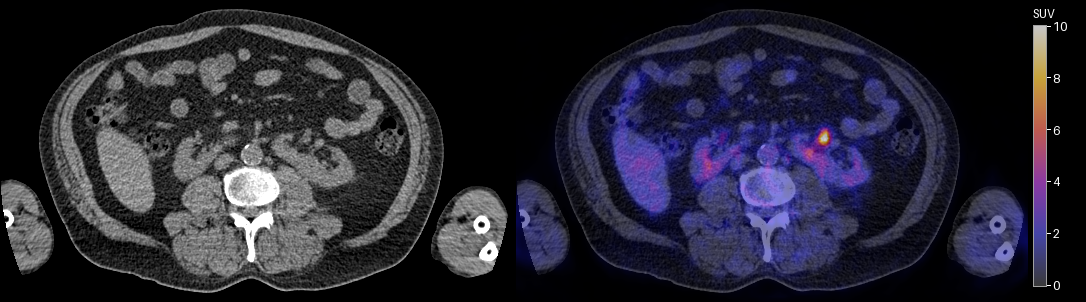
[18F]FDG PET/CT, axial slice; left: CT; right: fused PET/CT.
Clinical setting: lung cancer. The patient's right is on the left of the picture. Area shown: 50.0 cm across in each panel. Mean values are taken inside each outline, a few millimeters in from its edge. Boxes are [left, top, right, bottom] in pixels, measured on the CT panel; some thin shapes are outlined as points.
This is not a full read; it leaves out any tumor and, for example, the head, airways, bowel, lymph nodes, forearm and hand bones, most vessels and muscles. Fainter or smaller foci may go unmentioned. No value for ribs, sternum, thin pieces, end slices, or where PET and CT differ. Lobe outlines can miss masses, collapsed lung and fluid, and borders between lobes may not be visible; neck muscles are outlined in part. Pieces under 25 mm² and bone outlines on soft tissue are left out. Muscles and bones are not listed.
The slice passes through the abdomen.
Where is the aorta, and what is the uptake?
At [240, 143, 262, 165]; SUVmean 2.4.
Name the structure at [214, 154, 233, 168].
Inferior vena cava.
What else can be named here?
Left kidney: [295, 148, 353, 187]; SUVmean 2.6
Liver: [97, 128, 154, 211]; SUVmean 2.3
Right kidney: [175, 138, 193, 164]; SUVmean 2.4
On PET there is increased uptake at [288, 148, 298, 159], in or next to the left kidney (peak SUV 5.4 in this picture). On PET there is increased uptake at [188, 157, 195, 170], in or next to the right kidney (peak SUV 5.2 in this picture).
There is also increased uptake at [300, 128, 314, 146] (peak above SUV 10, the top of the scale).